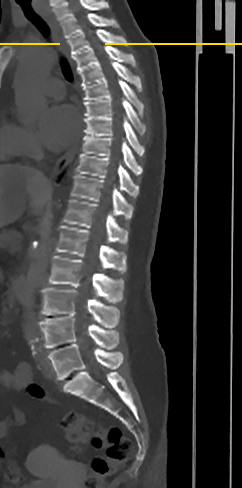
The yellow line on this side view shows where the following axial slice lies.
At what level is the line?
The line crosses the T3 vertebral body.
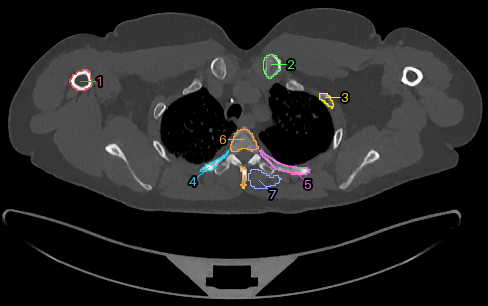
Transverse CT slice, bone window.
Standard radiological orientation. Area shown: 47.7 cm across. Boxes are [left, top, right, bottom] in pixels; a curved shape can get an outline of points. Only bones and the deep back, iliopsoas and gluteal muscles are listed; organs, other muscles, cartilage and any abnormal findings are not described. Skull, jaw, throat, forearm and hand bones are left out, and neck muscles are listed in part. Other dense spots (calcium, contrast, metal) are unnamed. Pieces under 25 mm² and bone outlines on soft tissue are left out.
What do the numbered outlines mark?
1: right humerus
2: left clavicle
3: left rib 2
4: right rib 4
5: left rib 4
6: T3
7: left paraspinal muscles
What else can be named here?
Part of T4: [214, 153, 239, 174] and [248, 153, 273, 174]
Left rib 1: [287, 80, 303, 89]
Left rib 3: [334, 127, 343, 148]
Right rib 1: [182, 80, 201, 94]
Right rib 2: [153, 103, 166, 119]
Right rib 3: [153, 140, 168, 160]
Right clavicle: [211, 57, 227, 78]
Left humerus: [401, 66, 423, 85]
Left scapula: outline 370,149 377,151 379,159 373,164 361,168 350,185 341,188 341,184 345,183 360,167
Right scapula: outline 109,143 118,145 133,173 143,183 150,184 150,188 143,188 134,179 128,166 121,159 106,153 106,146
Right paraspinal muscles: [208, 167, 239, 189]